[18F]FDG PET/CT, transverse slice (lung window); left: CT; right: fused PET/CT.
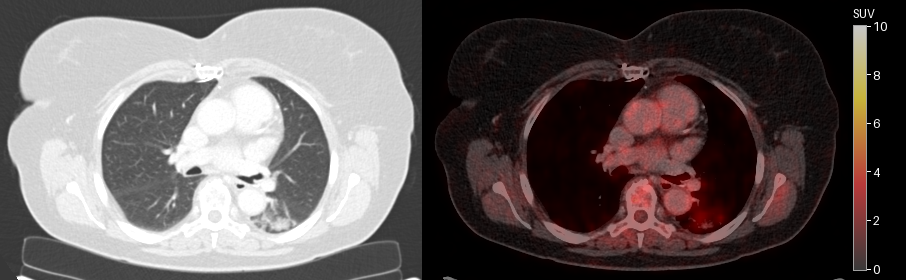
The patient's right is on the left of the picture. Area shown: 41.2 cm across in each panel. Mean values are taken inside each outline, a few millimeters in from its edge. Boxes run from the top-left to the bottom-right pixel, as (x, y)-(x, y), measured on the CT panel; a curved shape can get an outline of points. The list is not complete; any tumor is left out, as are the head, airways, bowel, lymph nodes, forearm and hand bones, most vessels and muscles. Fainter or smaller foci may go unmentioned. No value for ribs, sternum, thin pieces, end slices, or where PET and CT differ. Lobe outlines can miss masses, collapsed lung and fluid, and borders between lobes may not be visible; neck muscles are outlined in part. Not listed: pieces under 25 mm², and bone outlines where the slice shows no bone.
Thoracic level.
Left lower lobe at (283, 199)-(309, 220). Right lower lobe (113, 175)-(204, 231): SUVmean 0.6. The left upper lobe is at (252, 76)-(329, 214), SUVmean 0.5. Right upper lobe (101, 79)-(217, 195): SUVmean 0.4. Left atrium at (221, 150)-(234, 161). Aorta (198, 99)-(234, 134) and (238, 188)-(264, 214): SUVmean 1.9. Main pulmonary artery, (233, 87)-(271, 130), SUVmean 1.6. Pulmonary artery (181, 148)-(214, 164): SUVmean 1.8. Left deep back muscles, (219, 232)-(254, 251), SUVmean 1.2. The right deep back muscles are at (173, 230)-(209, 249), SUVmean 1.8. Left scapula at (327, 173)-(359, 220). The right scapula is at (67, 182)-(103, 227). Sternum at (196, 65)-(222, 78). The vertebrae (parts of two levels) are at outline (215, 179) (220, 179) (229, 193) (227, 217) (240, 225) (243, 237) (227, 227) (212, 229) (204, 226) (191, 235) (184, 234) (187, 225) (201, 217) (201, 191) and (212, 233)-(217, 246), SUVmean 2.7. Right ribs at (98, 95)-(123, 138) and (95, 175)-(107, 203) and (194, 206)-(198, 215) and outline (119, 222) (149, 235) (171, 235) (183, 224) (188, 224) (176, 234) (147, 243) (128, 235). Left ribs at (288, 81)-(320, 114) and (329, 151)-(337, 184) and (231, 208)-(236, 218) and outline (319, 211) (321, 212) (314, 223) (303, 234) (292, 240) (272, 240) (272, 238) (290, 232) (303, 224) and (240, 223)-(250, 232).